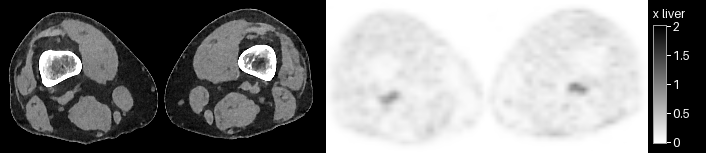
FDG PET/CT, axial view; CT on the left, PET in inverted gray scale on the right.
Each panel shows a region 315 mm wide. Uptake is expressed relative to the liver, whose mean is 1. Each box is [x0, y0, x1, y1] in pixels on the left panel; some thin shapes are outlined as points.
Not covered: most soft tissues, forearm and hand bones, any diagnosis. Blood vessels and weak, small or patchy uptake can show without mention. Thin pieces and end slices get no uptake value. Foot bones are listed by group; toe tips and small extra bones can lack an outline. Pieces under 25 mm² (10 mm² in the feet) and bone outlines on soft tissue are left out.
The slice passes through the thighs.
| Structure | Location | Uptake |
|---|---|---|
| left femur | [238, 44, 276, 80] | mean uptake 0.1 times the liver's |
| right femur | [39, 49, 82, 86] | mean uptake 0.1 times the liver's |